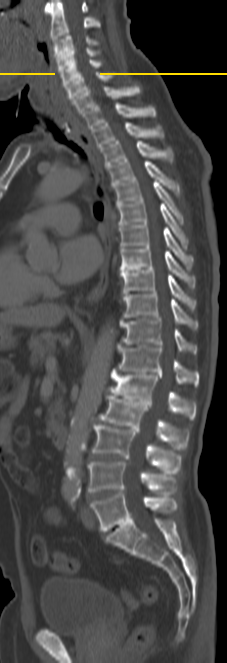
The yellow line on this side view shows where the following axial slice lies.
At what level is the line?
The line runs through the body of C5.
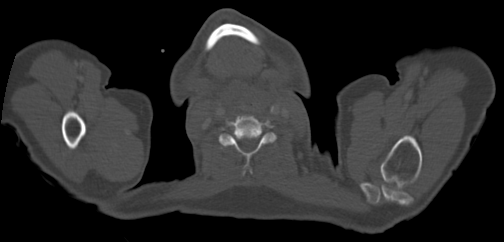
Transverse CT slice, bone window.
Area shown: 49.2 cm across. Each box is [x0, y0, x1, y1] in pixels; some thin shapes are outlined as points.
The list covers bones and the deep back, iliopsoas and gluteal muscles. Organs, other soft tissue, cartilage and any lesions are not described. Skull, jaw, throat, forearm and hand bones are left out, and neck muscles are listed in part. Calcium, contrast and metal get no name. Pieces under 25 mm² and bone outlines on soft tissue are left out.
The C5 vertebra is at [226, 115, 273, 137] and [220, 138, 227, 145]. The part of C6 is at outline 269,132 273,132 274,136 276,137 274,140 271,142 263,143 248,158 248,160 248,158 244,156 233,143 228,143 220,137 221,134 230,135 239,147 240,151 244,154 248,154 257,148 261,138. Left clavicle at [359, 183, 380, 202]. Left humerus: [380, 135, 421, 188]. The right humerus is at [62, 110, 85, 149]. The left scapula is at [381, 182, 411, 204]. The left deep back muscles (part) are at [258, 163, 270, 176]. Right deep back muscles (part): [220, 164, 233, 177].